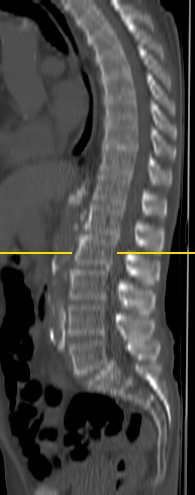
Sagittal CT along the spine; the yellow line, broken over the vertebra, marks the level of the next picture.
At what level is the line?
The line runs through the body of L2.
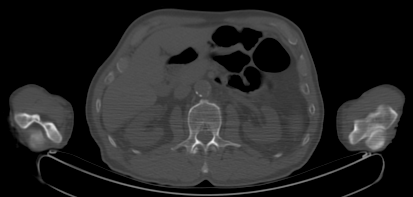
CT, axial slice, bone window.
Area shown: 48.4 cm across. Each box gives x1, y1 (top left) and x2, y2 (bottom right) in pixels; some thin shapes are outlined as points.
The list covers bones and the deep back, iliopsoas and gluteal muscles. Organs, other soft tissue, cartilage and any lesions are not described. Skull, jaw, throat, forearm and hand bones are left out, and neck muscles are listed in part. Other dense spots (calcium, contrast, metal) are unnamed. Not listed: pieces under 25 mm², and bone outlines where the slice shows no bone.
[{"structure": "part of L1", "location": "x1=202 y1=164 x2=207 y2=172"}, {"structure": "L2 vertebra", "location": "outline 200,100 206,100 218,107 221,120 218,135 239,146 218,147 210,144 205,151 200,144 196,144 191,152 187,152 182,145 172,149 189,137 188,113"}, {"structure": "left 9th rib", "location": "x1=301 y1=84 x2=309 y2=93"}, {"structure": "left 10th rib", "location": "x1=309 y1=105 x2=314 y2=113"}, {"structure": "left 11th rib", "location": "x1=303 y1=135 x2=309 y2=144"}, {"structure": "left 12th rib", "location": "x1=274 y1=154 x2=281 y2=157"}, {"structure": "right 9th rib", "location": "x1=104 y1=73 x2=112 y2=82"}, {"structure": "right 10th rib", "location": "x1=96 y1=100 x2=99 y2=111"}, {"structure": "right 11th rib", "location": "x1=108 y1=136 x2=115 y2=146"}, {"structure": "left humerus", "location": "x1=349 y1=105 x2=397 y2=143"}, {"structure": "right humerus", "location": "x1=13 y1=111 x2=61 y2=142"}, {"structure": "left deep back muscles", "location": "x1=211 y1=148 x2=267 y2=178"}, {"structure": "right deep back muscles", "location": "x1=133 y1=152 x2=200 y2=180"}, {"structure": "left psoas", "location": "x1=224 y1=106 x2=237 y2=138"}, {"structure": "right psoas", "location": "x1=170 y1=109 x2=183 y2=139"}]